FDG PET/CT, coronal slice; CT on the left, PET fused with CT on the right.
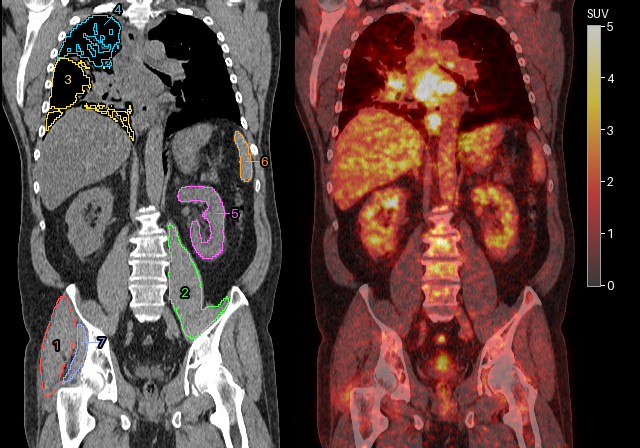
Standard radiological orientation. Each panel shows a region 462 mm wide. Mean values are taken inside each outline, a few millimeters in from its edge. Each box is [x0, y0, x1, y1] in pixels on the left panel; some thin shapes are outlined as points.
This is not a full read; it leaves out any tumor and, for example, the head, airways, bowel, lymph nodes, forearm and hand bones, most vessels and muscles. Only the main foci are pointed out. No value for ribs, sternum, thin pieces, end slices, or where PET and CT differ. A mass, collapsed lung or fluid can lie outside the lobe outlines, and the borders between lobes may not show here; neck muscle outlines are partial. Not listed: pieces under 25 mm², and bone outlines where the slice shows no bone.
The plane lies in the middle of the trunk.
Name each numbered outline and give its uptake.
1: right gluteus medius, SUVmean 0.9
2: left iliopsoas, SUVmean 0.9
3: right lower lobe, SUVmean 0.6, well below the liver
4: right upper lobe, SUVmean 0.9, well below the liver
5: left kidney, SUVmean 2.4, similar to the liver
6: spleen, SUVmean 1.7, below the liver
7: right gluteus minimus, SUVmean 0.9
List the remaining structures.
Left adrenal gland: [174, 176, 178, 183]
Right adrenal gland: [116, 161, 126, 179]
Right kidney: [65, 186, 112, 256]; SUVmean 2.6, similar to the liver
Liver: [37, 109, 129, 209]; SUVmean 2.6
Left lower lobe: [165, 81, 240, 136] and [163, 157, 165, 171]; SUVmean 0.6, well below the liver
Left upper lobe: [148, 13, 229, 91]; SUVmean 0.5, well below the liver
Pancreas: [205, 171, 217, 181]; SUVmean 1.1, below the liver
Stomach: [171, 124, 212, 171]; SUVmean 2.4; in or next to it: peak SUV 4.3 in this picture
Left atrium: [130, 82, 153, 104]
Aorta: [144, 124, 163, 205] and [144, 41, 164, 59]; SUVmean 2.0, below the liver
Left iliac vein: [162, 306, 179, 336]; SUVmean 1.6, below the liver
Portal and splenic vein: [201, 174, 204, 179]
Pulmonary artery: [161, 60, 181, 72]; SUVmean 1.9, below the liver
Left gluteus medius: [234, 306, 258, 378]; SUVmean 1.0
Left gluteus minimus: [219, 321, 241, 378]; SUVmean 1.1
Right iliopsoas: [77, 229, 129, 333]; SUVmean 0.8
Left ilium and acetabulum: outline 232,287 237,287 242,292 248,305 239,306 232,312 220,330 217,343 220,366 202,366 195,374 193,372 189,381 196,393 190,391 185,395 185,366 187,365 190,347 196,337 200,336 212,322 223,314 223,311 229,305; SUVmean 1.4
Left inferior pubic (ischiopubic) ramus and ischium: [171, 411, 179, 426]; SUVmean 1.1
Right ilium and acetabulum: outline 68,285 73,285 74,287 76,303 81,314 97,326 106,337 109,359 114,371 115,400 100,398 98,394 103,387 103,382 95,374 86,376 82,372 88,346 88,332 84,322 77,316 73,304 65,291; SUVmean 1.4
Right inferior pubic (ischiopubic) ramus and ischium: [121, 414, 129, 428]
Sacrum: [135, 313, 158, 321]
Right clavicle: [80, 0, 84, 1]
Left femur: [194, 362, 247, 447]; SUVmean 1.1
Right femur: [57, 371, 103, 447]; SUVmean 1.0
Left humerus: [226, 0, 240, 3]
Right humerus: [23, 0, 53, 10]; SUVmean 0.5
Left scapula: [227, 2, 231, 5]
Right scapula: outline 52,4 47,18 41,22 36,35 33,37 23,69 22,100 18,102 16,81 21,58 26,50 29,9 40,11 41,9 47,9 and [61, 0, 67, 5]; SUVmean 1.3
Vertebrae (parts of 8 levels): [127, 0, 151, 6] and [155, 0, 158, 3] and [129, 6, 149, 21] and [136, 24, 142, 27] and [141, 206, 153, 211] and [137, 212, 162, 233] and [130, 236, 166, 256] and [129, 261, 168, 280] and [129, 285, 165, 305]; SUVmean 2.4 outside the focus
Right ribs: [94, 4, 125, 14] and [70, 17, 79, 23] and [58, 32, 64, 40] and [51, 49, 56, 57] and [47, 64, 52, 72] and [45, 81, 50, 87] and [42, 101, 48, 111] and [38, 126, 44, 136] and [34, 150, 38, 158] and [34, 182, 37, 192] and [40, 221, 44, 230]
Left ribs: [178, 9, 191, 14] and [152, 11, 156, 16] and [204, 17, 212, 23] and [218, 34, 223, 40] and [221, 45, 228, 51] and [225, 58, 231, 66] and [230, 75, 236, 83] and [235, 92, 241, 102] and [241, 118, 246, 128] and [251, 144, 257, 155] and [256, 180, 259, 192]
On PET there is increased uptake at [198, 191, 201, 192], in or next to the left kidney (peak SUV 4.0 in this picture). On PET there is increased uptake at [74, 210, 79, 216], [79, 238, 83, 241] and [89, 197, 103, 207], in or next to the right kidney (brightest of these: peak above SUV 5, the top of the scale).
Increased uptake in the chest, near the midline, next to the left atrium covers [120, 69, 161, 106] (peak above SUV 5, the top of the scale). Focal uptake in the lower chest or upper abdomen, near the midline, at [135, 114, 147, 128]: peak above SUV 5, the top of the scale. A focus of increased uptake lies in the chest, right of the midline, at [95, 77, 111, 89]; peak above SUV 5, the top of the scale. There is a focus of increased uptake in the spine (peak above SUV 5, the top of the scale), at [142, 240, 154, 248]. There is a focus of increased uptake in the chest, right of the midline (peak SUV 4.4 in this picture), at [96, 94, 100, 98].
There is also increased uptake at [147, 337, 148, 340] (peak SUV 4.7 in this picture), outside the named organs. Uptake is also increased at [147, 360, 150, 363] (peak SUV 4.3 in this picture).